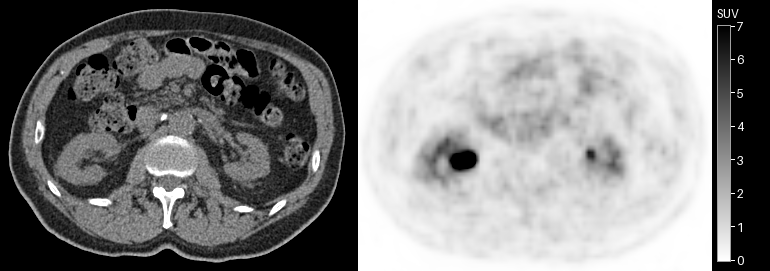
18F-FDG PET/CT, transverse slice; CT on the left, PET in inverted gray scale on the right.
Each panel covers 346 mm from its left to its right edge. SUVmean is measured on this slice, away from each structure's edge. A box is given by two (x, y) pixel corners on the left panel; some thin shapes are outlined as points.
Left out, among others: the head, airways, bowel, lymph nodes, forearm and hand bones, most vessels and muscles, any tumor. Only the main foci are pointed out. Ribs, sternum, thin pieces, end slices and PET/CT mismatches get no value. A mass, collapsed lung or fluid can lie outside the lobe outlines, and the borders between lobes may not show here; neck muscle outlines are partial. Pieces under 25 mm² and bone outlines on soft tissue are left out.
Abdomen.
[{"structure": "left kidney", "location": "(224, 133)-(269, 181)", "uptake": "SUVmean about 3.0"}, {"structure": "right kidney", "location": "(56, 133)-(116, 183)", "uptake": "SUVmean about 3.3"}, {"structure": "pancreas", "location": "(160, 95)-(172, 104)"}, {"structure": "aorta", "location": "(169, 110)-(194, 135)", "uptake": "SUVmean about 2.6"}, {"structure": "inferior vena cava", "location": "(140, 109)-(157, 128)"}, {"structure": "left deep back muscles", "location": "(175, 199)-(248, 243)", "uptake": "SUVmean about 0.8"}, {"structure": "right deep back muscles", "location": "(78, 199)-(160, 240)", "uptake": "SUVmean about 0.8"}, {"structure": "left psoas", "location": "(198, 155)-(217, 188)", "uptake": "SUVmean about 1.5"}, {"structure": "right psoas", "location": "(127, 153)-(143, 181)", "uptake": "SUVmean about 1.0"}, {"structure": "vertebrae (parts of two levels)", "location": "(158, 136)-(188, 144) and (170, 172)-(183, 175) and outline (155, 187) (169, 193) (175, 189) (183, 190) (182, 197) (172, 202) (169, 212) (171, 225) (168, 228) (163, 226) (163, 202) (153, 194)", "uptake": "SUVmean about 1.4"}, {"structure": "right ribs", "location": "(35, 126)-(43, 141) and (47, 181)-(59, 195) and (89, 199)-(109, 204)"}, {"structure": "left ribs", "location": "(312, 150)-(319, 169) and (270, 199)-(285, 214) and (235, 205)-(252, 211)"}]
On PET there is increased uptake at (228, 150)-(237, 160) and (251, 159)-(257, 167), in or next to the left kidney (highest among them: peak SUV 6.4 in this picture). Increased uptake in or close to the right kidney lies at (73, 139)-(119, 171); peak over SUV 7, where the scale ends.